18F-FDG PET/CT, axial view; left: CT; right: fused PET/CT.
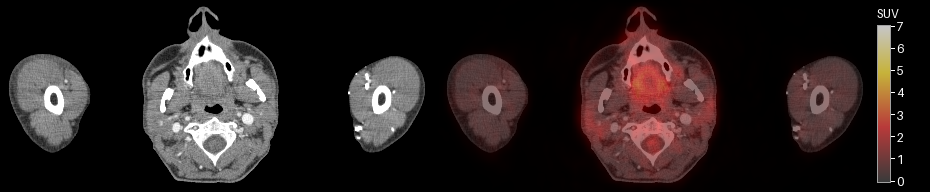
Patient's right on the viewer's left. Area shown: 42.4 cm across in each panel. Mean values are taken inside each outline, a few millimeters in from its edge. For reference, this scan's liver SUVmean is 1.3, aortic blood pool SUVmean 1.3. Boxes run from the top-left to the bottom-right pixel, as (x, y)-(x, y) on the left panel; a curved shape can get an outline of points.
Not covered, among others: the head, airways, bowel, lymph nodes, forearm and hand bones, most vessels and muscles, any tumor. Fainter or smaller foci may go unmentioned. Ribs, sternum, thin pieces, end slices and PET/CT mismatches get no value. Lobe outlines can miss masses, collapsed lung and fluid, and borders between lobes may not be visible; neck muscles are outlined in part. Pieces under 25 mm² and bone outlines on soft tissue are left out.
Level of the upper cervical spine.
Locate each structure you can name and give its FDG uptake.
Structures:
Left humerus: (372, 85)-(391, 113); SUVmean 0.5
Right humerus: (44, 85)-(63, 113); SUVmean 0.5
Cervical vertebra: outline (213, 117) (219, 122) (233, 122) (240, 130) (236, 131) (235, 138) (215, 164) (194, 141) (193, 134) (185, 130) (188, 123) (200, 125); SUVmean 1.7
Focal uptake at the level of the upper neck, near the midline, in front of the spine, at (193, 68)-(229, 98): peak SUV 3.3 in this picture.